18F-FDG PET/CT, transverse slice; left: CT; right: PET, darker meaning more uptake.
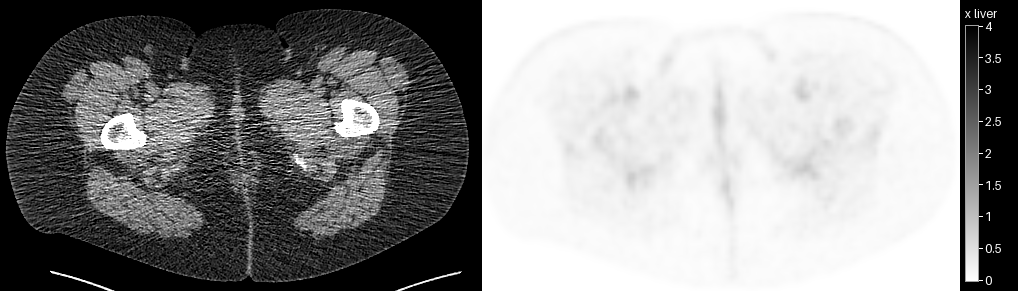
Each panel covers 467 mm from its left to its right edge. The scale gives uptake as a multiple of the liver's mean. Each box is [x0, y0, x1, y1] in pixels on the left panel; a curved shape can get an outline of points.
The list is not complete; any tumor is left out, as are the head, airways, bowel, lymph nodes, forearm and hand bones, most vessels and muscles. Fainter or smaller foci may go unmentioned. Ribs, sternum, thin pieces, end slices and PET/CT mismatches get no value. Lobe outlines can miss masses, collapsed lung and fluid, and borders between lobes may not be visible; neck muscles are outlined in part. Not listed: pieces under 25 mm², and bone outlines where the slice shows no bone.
Upper thighs.
Left gluteus maximus, [300, 154, 385, 234], mean uptake 0.2 times the liver's. Right gluteus maximus [87, 169, 199, 234]: mean uptake 0.2 times the liver's. Left iliopsoas at [331, 95, 340, 108]. Left ischium at [294, 156, 305, 167]. Left femur [335, 99, 379, 137]: mean uptake 0.3 times the liver's. The right femur is at [101, 113, 145, 149], mean uptake 0.4 times the liver's.